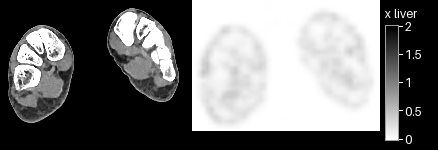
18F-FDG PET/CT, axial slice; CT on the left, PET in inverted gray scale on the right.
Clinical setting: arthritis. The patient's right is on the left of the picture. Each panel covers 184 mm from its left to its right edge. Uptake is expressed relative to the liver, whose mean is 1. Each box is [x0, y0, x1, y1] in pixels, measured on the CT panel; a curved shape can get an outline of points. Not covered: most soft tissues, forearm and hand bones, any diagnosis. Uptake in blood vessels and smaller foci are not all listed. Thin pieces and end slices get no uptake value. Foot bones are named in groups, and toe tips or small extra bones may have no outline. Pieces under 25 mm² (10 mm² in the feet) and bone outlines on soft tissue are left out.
Ankle or foot level.
| Structure | Location | Uptake |
|---|---|---|
| left metatarsal bones | [115, 11, 174, 81] | mean uptake 0.1 times the liver's |
| right tarsal bones | [14, 28, 64, 90] | mean uptake 0.1 times the liver's |